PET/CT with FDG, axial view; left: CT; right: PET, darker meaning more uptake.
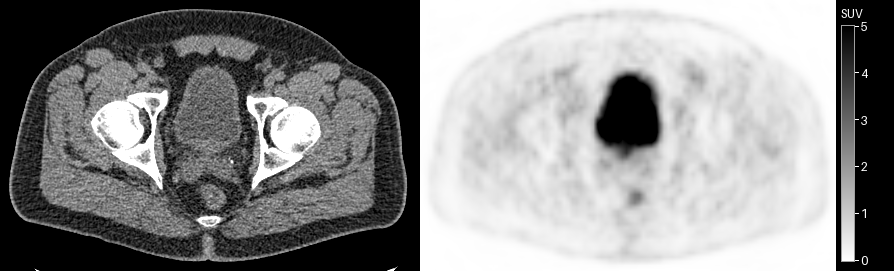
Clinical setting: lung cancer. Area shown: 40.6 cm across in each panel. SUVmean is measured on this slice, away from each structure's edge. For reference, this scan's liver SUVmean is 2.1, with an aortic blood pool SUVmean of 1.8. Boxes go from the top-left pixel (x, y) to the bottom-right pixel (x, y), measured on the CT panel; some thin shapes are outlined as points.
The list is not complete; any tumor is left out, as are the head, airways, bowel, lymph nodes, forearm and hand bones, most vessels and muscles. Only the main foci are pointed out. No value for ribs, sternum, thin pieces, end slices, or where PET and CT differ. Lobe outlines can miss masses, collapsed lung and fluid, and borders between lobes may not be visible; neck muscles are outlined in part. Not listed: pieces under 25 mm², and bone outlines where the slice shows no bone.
Pelvic level.
Urinary bladder, (175, 66) to (239, 148), peak above SUV 5, the top of the scale. The left external iliac or femoral artery is at (274, 70) to (286, 80). Right external iliac or femoral artery: (137, 63) to (149, 72). Left external iliac or femoral vein at (263, 75) to (275, 88). Right external iliac or femoral vein: (147, 69) to (158, 82). Left gluteus maximus (231, 169) to (370, 236): SUVmean 0.6. The right gluteus maximus is at (45, 161) to (186, 236), SUVmean 0.6. Left gluteus medius at (333, 164) to (352, 176). Right gluteus medius (46, 103) to (75, 162): SUVmean 0.9. Left gluteus minimus at outline (339, 112) (343, 112) (343, 126) (338, 145) (327, 157) (319, 160) (320, 155) (327, 148) (331, 130). Right gluteus minimus at outline (73, 124) (78, 127) (78, 134) (82, 142) (99, 153) (101, 157) (91, 157) (73, 148) (70, 142) (70, 130). Left iliopsoas, (277, 72) to (326, 102), SUVmean 0.8. Right iliopsoas, (97, 61) to (136, 91), SUVmean 0.8. Left hip bone around the acetabulum (247, 95) to (301, 186): SUVmean 0.9. Right hip bone around the acetabulum (113, 90) to (167, 183): SUVmean 0.9. Coccyx or lowest sacrum at (197, 217) to (219, 226). Left femur, (270, 105) to (321, 154), SUVmean 0.5. Right femur (91, 100) to (143, 150): SUVmean 0.6.